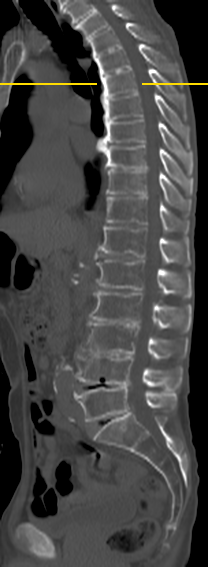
The yellow line on this side view shows where the following axial slice lies.
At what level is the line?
The slice is at T6.
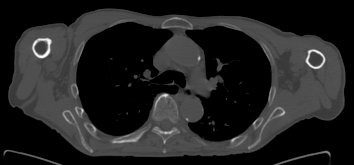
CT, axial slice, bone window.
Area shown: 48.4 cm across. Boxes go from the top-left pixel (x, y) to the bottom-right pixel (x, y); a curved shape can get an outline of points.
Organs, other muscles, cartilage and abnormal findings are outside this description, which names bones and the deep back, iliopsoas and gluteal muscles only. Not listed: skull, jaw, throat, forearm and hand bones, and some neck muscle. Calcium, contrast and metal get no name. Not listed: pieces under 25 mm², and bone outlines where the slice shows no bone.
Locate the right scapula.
Outline (65, 110) (70, 110) (75, 116) (82, 137) (92, 151) (88, 150) (81, 142) (77, 127) (64, 118) (63, 111).
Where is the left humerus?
At (305, 49) to (325, 69).
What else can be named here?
Left 5th rib: (253, 117) to (262, 129)
Right 4th rib: (71, 83) to (78, 98)
Left 3rd rib: (261, 43) to (273, 62)
Right 3rd rib: (74, 42) to (83, 64)
Left deep back muscles: (169, 136) to (194, 148)
Right humerus: (31, 37) to (51, 58)
Right 6th rib: (84, 123) to (98, 138)
Right 7th rib: outline (149, 125) (149, 128) (136, 141) (112, 141) (115, 138) (137, 132)
Left scapula: outline (276, 107) (281, 107) (284, 113) (281, 116) (271, 119) (265, 125) (259, 141) (248, 148) (248, 146) (258, 138) (263, 124)
Right 5th rib: (75, 106) to (83, 116)
Right deep back muscles: (141, 135) to (161, 147)
Left 4th rib: (268, 87) to (275, 104)
Right 2nd rib: (110, 20) to (129, 25)
T6 vertebra: (152, 96) to (177, 122) and outline (154, 127) (163, 132) (168, 132) (176, 128) (179, 132) (171, 135) (165, 140) (164, 143) (162, 137) (152, 131) (152, 128)
Sternum: (161, 17) to (192, 28)
Left 6th rib: (230, 136) to (247, 147)
Left 2nd rib: (220, 23) to (240, 30)